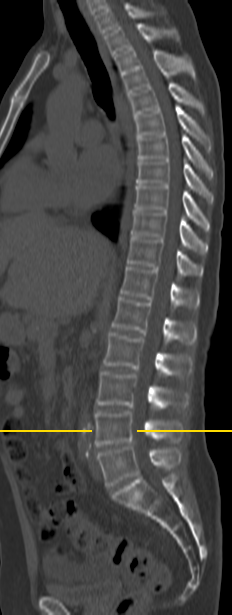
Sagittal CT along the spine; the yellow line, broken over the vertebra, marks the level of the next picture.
The slice is at L4.
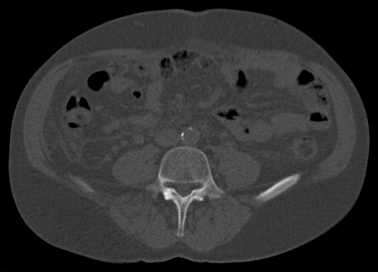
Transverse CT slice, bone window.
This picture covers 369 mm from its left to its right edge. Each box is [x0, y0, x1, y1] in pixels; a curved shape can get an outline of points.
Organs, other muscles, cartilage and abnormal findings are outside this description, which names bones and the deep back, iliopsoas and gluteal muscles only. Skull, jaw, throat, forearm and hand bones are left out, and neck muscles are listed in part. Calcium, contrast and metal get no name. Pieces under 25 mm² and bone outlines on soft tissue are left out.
L4 vertebra at [149, 147, 223, 235]. Left ilium at outline 296,173 300,173 299,180 282,192 260,203 253,200 276,182. Right ilium: [70, 176, 95, 193]. Left deep back muscles at [189, 201, 249, 247]. The right deep back muscles are at [112, 201, 175, 244]. Left psoas at [218, 147, 257, 186]. The right psoas is at [113, 147, 155, 183].